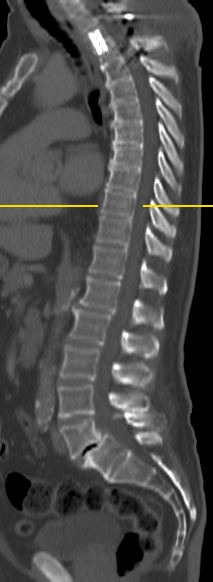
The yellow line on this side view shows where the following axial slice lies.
The line runs through the body of T10.
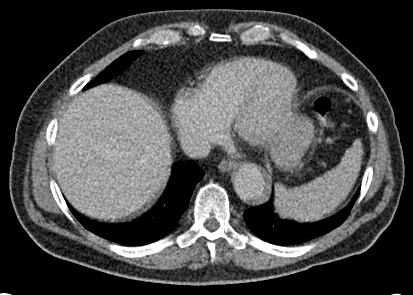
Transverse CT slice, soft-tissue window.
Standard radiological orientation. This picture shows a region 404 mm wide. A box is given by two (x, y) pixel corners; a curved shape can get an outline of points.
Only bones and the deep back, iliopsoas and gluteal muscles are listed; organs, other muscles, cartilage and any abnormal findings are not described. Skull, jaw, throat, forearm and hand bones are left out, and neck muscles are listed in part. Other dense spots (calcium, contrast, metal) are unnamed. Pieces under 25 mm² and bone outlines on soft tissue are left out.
[{"structure": "part of T9", "location": "(207, 242)-(214, 255)"}, {"structure": "T10", "location": "(178, 185)-(245, 248)"}, {"structure": "sternum", "location": "(210, 34)-(229, 40)"}, {"structure": "left paraspinal muscles", "location": "(217, 242)-(268, 267)"}, {"structure": "right paraspinal muscles", "location": "(155, 242)-(206, 265)"}, {"structure": "right ribs", "location": "(70, 76)-(88, 95) and (47, 120)-(56, 144) and (52, 182)-(74, 222) and (112, 237)-(173, 256)"}, {"structure": "left ribs", "location": "(343, 74)-(357, 90) and (367, 112)-(376, 131) and (358, 168)-(371, 202) and outline (249, 234) (261, 242) (281, 248) (310, 247) (299, 255) (277, 255) (250, 244) (242, 235) (248, 237)"}]